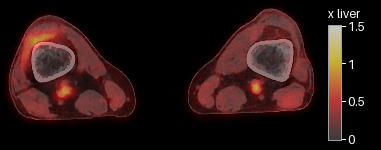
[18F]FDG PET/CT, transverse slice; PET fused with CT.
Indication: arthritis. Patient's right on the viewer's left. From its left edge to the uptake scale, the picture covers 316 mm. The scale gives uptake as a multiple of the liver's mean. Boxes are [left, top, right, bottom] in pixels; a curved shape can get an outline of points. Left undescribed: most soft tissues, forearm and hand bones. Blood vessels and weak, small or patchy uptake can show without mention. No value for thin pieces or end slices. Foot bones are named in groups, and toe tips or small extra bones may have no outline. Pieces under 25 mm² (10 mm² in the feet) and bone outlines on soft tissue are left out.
Thighs.
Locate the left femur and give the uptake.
At [247, 37, 293, 81]; mean uptake 0.1 times the liver's.
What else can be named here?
Right femur: [32, 42, 75, 81]; mean uptake 0.1 times the liver's